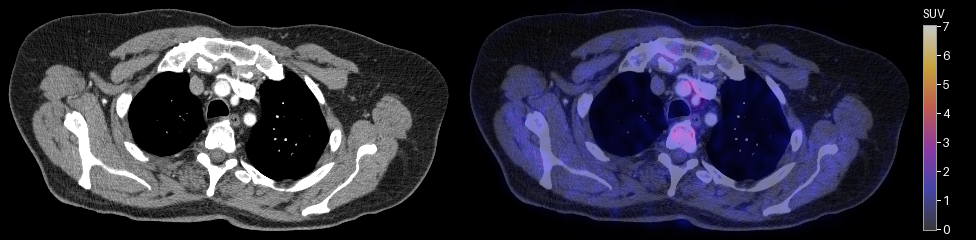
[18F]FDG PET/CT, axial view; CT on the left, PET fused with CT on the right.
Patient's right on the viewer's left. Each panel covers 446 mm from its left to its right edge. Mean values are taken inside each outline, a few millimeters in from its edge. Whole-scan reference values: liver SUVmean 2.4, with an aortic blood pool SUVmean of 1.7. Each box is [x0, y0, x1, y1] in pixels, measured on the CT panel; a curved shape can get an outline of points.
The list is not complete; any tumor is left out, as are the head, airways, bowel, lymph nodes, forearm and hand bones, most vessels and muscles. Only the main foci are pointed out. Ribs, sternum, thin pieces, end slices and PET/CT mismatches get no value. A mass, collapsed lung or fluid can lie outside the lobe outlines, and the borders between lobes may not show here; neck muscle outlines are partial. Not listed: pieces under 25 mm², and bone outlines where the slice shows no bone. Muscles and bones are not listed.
Thoracic level.
The left lower lobe is at [252, 162, 300, 179]. The left upper lobe is at [247, 74, 328, 174], SUVmean 0.5, well below the liver. The right upper lobe is at [129, 72, 203, 154], SUVmean 0.5, well below the liver.